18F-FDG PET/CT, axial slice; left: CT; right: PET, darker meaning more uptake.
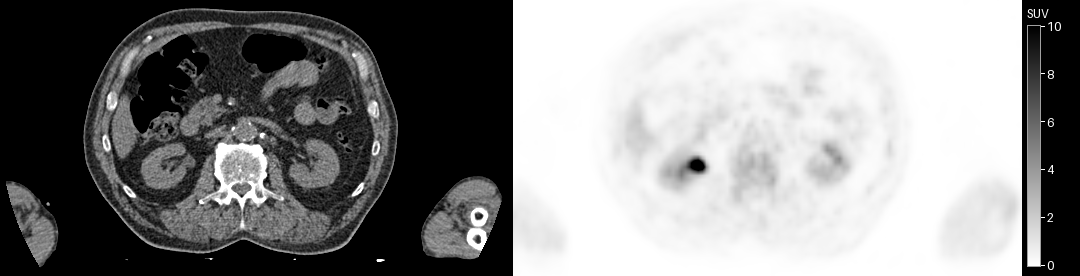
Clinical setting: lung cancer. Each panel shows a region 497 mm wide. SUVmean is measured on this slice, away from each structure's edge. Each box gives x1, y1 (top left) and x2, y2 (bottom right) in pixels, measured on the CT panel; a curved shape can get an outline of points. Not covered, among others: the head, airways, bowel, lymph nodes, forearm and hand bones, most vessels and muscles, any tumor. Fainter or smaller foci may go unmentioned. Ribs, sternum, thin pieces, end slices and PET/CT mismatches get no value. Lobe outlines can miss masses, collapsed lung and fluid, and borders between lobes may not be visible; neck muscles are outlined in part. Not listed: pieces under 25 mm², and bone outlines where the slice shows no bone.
The slice passes through the abdomen.
Left kidney, x1=289 y1=139 x2=339 y2=188, SUVmean about 2.5. The right kidney is at x1=141 y1=143 x2=185 y2=188, SUVmean about 2.5. Liver x1=112 y1=96 x2=136 y2=157: SUVmean about 1.8. The pancreas is at x1=194 y1=98 x2=223 y2=125, SUVmean about 1.3. Aorta, x1=234 y1=119 x2=256 y2=140, SUVmean about 1.1. The inferior vena cava is at x1=206 y1=129 x2=217 y2=137. Left deep back muscles x1=248 y1=201 x2=322 y2=239: SUVmean about 0.6. The right deep back muscles are at x1=164 y1=206 x2=237 y2=239, SUVmean about 0.7. Left psoas at x1=268 y1=155 x2=282 y2=186. The right psoas is at x1=198 y1=158 x2=214 y2=191, SUVmean about 0.8. The vertebra is at x1=200 y1=144 x2=282 y2=208, SUVmean about 2.3. Right ribs: x1=107 y1=95 x2=116 y2=108 and x1=103 y1=135 x2=110 y2=149 and x1=123 y1=184 x2=134 y2=195. Left ribs: x1=368 y1=103 x2=377 y2=115 and x1=372 y1=141 x2=379 y2=154 and x1=352 y1=183 x2=364 y2=195.
On PET there is increased uptake at x1=323 y1=157 x2=327 y2=162, in or next to the left kidney (peak SUV 4.6 in this picture). Increased uptake in or close to the right kidney lies at x1=164 y1=156 x2=193 y2=179; peak over SUV 10, where the scale ends.